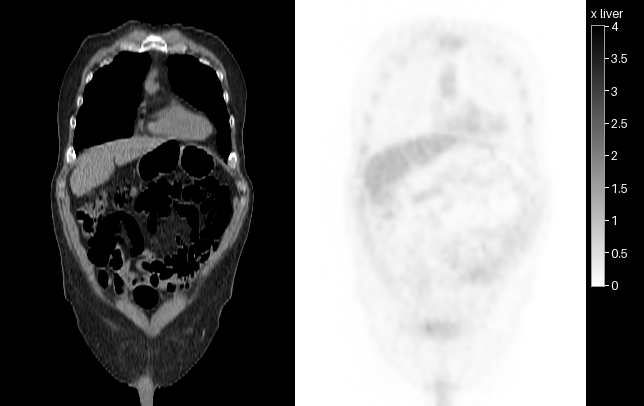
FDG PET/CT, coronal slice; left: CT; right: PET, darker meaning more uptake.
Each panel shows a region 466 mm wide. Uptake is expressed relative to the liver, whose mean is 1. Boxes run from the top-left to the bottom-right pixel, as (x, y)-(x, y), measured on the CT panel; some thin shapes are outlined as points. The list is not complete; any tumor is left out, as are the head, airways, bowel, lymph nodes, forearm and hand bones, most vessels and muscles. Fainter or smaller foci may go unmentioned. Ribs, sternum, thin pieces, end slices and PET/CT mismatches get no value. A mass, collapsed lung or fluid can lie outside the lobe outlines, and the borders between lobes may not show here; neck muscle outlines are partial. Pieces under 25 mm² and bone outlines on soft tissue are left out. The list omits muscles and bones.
The plane lies in the front part of the trunk.
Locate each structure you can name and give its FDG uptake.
The liver is at (70, 137)-(163, 196), here 0.9 times the whole liver's mean. The lower lobe of the right lung is at (74, 147)-(79, 152). The middle lobe of the right lung is at (74, 94)-(139, 146), about 0.1 x liver. The upper lobe of the left lung is at (167, 56)-(230, 158), about 0.1 x liver. The upper lobe of the right lung is at (85, 53)-(149, 99), about 0.1 x liver. Stomach with its contents, (136, 141)-(213, 177), about 0.2 x liver. Heart muscle at (185, 116)-(212, 140). Right atrium at (139, 122)-(140, 127). The left ventricle is at (195, 122)-(207, 133). Right ventricle (147, 100)-(195, 140): about 0.6 x liver. The aorta is at (144, 69)-(158, 93).